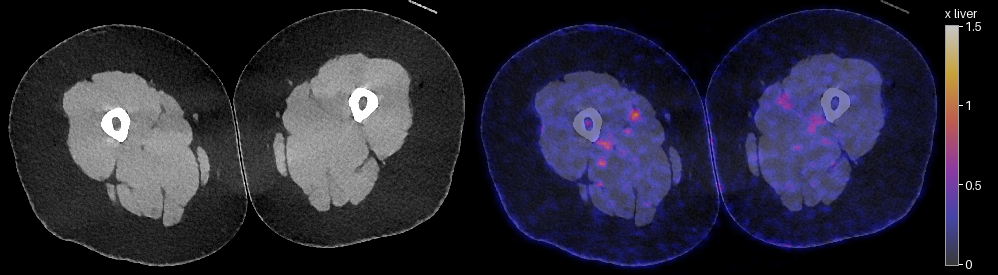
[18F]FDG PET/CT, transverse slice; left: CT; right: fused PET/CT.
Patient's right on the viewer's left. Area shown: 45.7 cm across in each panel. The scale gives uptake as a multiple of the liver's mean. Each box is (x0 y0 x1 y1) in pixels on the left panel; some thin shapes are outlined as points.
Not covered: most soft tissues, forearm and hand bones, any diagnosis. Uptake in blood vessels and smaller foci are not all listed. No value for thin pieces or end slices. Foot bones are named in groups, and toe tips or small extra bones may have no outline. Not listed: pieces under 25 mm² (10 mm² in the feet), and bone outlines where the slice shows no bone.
The slice passes through the thighs.
| Structure | Location | Uptake |
|---|---|---|
| left femur | (349 86 377 120) | mean uptake 0.2 times the liver's |
| right femur | (102 106 130 142) | mean uptake 0.2 times the liver's |